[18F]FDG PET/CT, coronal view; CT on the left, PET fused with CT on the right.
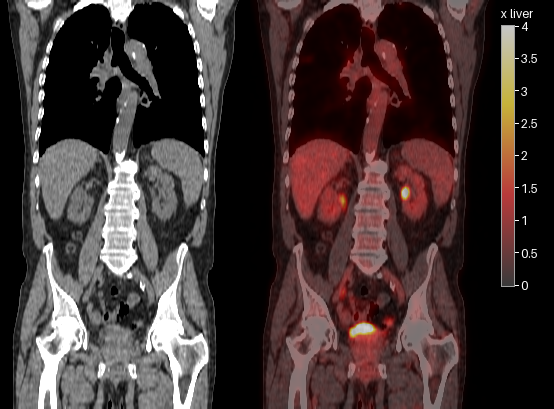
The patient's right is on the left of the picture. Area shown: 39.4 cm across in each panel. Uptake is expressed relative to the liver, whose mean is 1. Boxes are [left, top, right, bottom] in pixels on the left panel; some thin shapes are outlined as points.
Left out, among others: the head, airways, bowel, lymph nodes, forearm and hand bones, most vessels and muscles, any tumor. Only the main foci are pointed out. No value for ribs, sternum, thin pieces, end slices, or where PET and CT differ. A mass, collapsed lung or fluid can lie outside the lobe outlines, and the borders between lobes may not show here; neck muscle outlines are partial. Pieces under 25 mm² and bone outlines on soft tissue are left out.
The plane lies in the middle of the trunk.
Right adrenal gland at [96, 156, 101, 161]. Urinary bladder, [100, 325, 132, 339], peak above 4 times the liver's mean, the top of the scale. The left kidney is at [145, 165, 176, 221], mean uptake 1.0 times the liver's. Right kidney, [68, 187, 91, 224], mean uptake 1.0 times the liver's. Liver [40, 140, 96, 218]: here 1.1 times the whole liver's mean. Left lower lobe [133, 78, 204, 155] and [149, 91, 153, 99]: mean uptake 0.2 times the liver's. Right lower lobe [40, 78, 121, 155]: mean uptake 0.2 times the liver's. Right middle lobe, [43, 69, 91, 105], mean uptake 0.2 times the liver's. The left upper lobe is at [128, 3, 196, 80], mean uptake 0.2 times the liver's. The right upper lobe is at [46, 3, 111, 74], mean uptake 0.2 times the liver's. Spleen, [152, 140, 202, 205], mean uptake 0.8 times the liver's. Aorta [113, 91, 137, 155] and [126, 41, 146, 61]: mean uptake 0.8 times the liver's. The left iliac vein is at outline 131,269 138,269 147,278 153,290 153,302 149,302 146,287 143,286 141,280 135,280. The right iliac vein is at outline 97,265 102,265 99,277 97,277 92,284 88,299 86,302 83,302 84,293 92,283 92,278 94,277. Pulmonary artery: outline 141,62 143,66 148,66 149,71 155,78 157,93 153,90 148,75 141,74 141,72 138,71 137,66 140,66 and [93, 69, 112, 80]. The left gluteus medius is at [182, 253, 205, 330], mean uptake 0.3 times the liver's. The right gluteus medius is at [21, 256, 44, 339], mean uptake 0.3 times the liver's. Left gluteus minimus at outline 178,287 181,290 183,311 191,325 192,333 187,333 185,330 176,305 176,290. Right gluteus minimus at [36, 281, 53, 330]. Left psoas, [137, 197, 156, 268], mean uptake 0.3 times the liver's. Left iliopsoas, [153, 259, 175, 296], mean uptake 0.3 times the liver's. Right iliopsoas outline 100,200 103,200 101,206 101,246 97,253 90,280 85,284 80,296 74,302 68,296 68,293 64,292 59,284 56,283 52,259 57,262 62,275 69,275 70,278 78,277 81,250 88,236 89,228: mean uptake 0.3 times the liver's. Left ilium and acetabulum outline 182,244 185,244 187,249 175,290 175,305 181,322 182,333 178,333 175,327 158,327 153,337 156,349 150,349 148,352 146,349 148,334 154,324 163,293 176,280 176,275 178,274 176,259 179,247: mean uptake 0.4 times the liver's. The left inferior pubic (ischiopubic) ramus is at [127, 362, 135, 377]. The right ilium and acetabulum are at outline 47,244 51,244 52,247 50,264 53,277 60,289 67,293 67,296 76,306 80,321 85,328 85,349 81,346 77,330 72,330 71,327 53,327 53,290 48,277 44,252 44,247, mean uptake 0.4 times the liver's. The right inferior pubic (ischiopubic) ramus is at [97, 362, 104, 377]. Left femur [152, 325, 207, 408]: mean uptake 0.3 times the liver's. Right femur [36, 325, 82, 408]: mean uptake 0.3 times the liver's. Left humerus: [199, 0, 218, 5]. The right humerus is at [26, 0, 51, 8], mean uptake 0.2 times the liver's. The left scapula is at [197, 0, 215, 21], mean uptake 0.3 times the liver's. The vertebrae (parts of 8 levels) are at [110, 0, 131, 15] and [116, 12, 128, 18] and [119, 162, 126, 164] and [111, 172, 137, 189] and [108, 190, 135, 208] and [103, 212, 134, 230] and [102, 234, 133, 252] and [104, 256, 131, 274], mean uptake 0.6 times the liver's. The right ribs are at outline 82,0 108,0 108,5 105,5 104,2 89,2 88,5 83,5 82,8 78,8 77,11 73,11 77,3 81,3 and [54, 22, 63, 30] and [46, 44, 51, 52] and [42, 59, 47, 68] and [40, 75, 44, 83] and [39, 91, 43, 102] and [38, 109, 42, 118] and [35, 128, 39, 139] and [33, 153, 37, 161] and [36, 178, 38, 186]. Left ribs at [174, 6, 183, 18] and [188, 25, 194, 36] and [194, 44, 198, 52] and [197, 59, 201, 71] and [198, 78, 203, 86] and [201, 97, 204, 105] and [202, 119, 205, 130] and [204, 140, 207, 152] and [204, 169, 207, 180] and [201, 200, 204, 208].
Increased uptake in or close to the left kidney lies at [151, 187, 159, 199]; peak above 4 times the liver's mean, the top of the scale. Increased uptake in or close to the right kidney lies at [91, 197, 94, 205]; peak uptake 2.5 times the liver's mean.